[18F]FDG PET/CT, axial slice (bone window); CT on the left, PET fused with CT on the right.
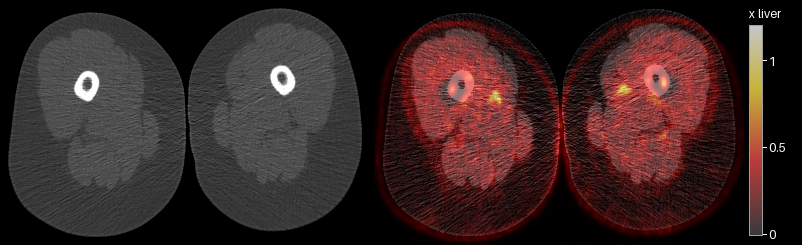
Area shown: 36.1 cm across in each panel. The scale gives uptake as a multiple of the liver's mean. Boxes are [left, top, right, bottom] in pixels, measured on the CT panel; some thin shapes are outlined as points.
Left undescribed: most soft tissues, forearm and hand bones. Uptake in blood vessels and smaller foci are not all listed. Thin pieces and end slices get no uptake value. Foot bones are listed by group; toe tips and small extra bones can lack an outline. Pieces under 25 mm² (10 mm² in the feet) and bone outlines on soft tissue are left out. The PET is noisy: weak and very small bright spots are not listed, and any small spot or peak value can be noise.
The slice passes through the thighs.
Left femur [269, 64, 295, 96]: mean uptake 0.3 times the liver's. Right femur, [73, 69, 99, 102], mean uptake 0.3 times the liver's.